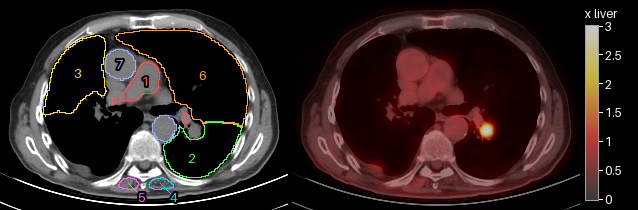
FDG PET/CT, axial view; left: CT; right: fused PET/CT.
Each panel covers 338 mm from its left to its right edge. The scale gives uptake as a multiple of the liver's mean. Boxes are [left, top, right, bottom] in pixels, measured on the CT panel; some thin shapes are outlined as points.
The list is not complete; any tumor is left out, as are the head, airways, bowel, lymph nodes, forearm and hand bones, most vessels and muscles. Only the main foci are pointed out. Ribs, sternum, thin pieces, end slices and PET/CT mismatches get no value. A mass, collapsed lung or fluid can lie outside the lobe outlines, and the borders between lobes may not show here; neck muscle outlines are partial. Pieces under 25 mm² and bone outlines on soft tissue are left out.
Chest.
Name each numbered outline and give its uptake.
1: pulmonary artery, mean uptake 0.7 times the liver's
2: left lower lobe, mean uptake 0.2 times the liver's
3: right upper lobe, mean uptake 0.2 times the liver's
4: left deep back muscles
5: right deep back muscles
6: left upper lobe, mean uptake 0.2 times the liver's
7: aorta, mean uptake 0.7 times the liver's
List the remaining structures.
Right lower lobe: [45, 92, 141, 175]; mean uptake 0.2 times the liver's
Left scapula: [232, 134, 262, 169]
Right scapula: [26, 137, 55, 168]
Sternum: [130, 17, 155, 28]
Vertebrae (parts of three levels): [129, 132, 159, 161] and [131, 167, 138, 172] and [149, 168, 158, 172] and [128, 171, 160, 181] and [141, 183, 145, 187]
Right ribs: [66, 30, 90, 46] and [40, 82, 46, 101] and [36, 107, 42, 123] and [42, 134, 50, 148] and [55, 155, 67, 173] and outline 127,159 129,165 115,183 103,186 94,184 118,172
Left ribs: [200, 27, 209, 34] and [237, 56, 247, 72] and [248, 89, 253, 101] and [245, 114, 251, 127] and [232, 136, 244, 158] and outline 161,158 164,166 173,174 190,180 206,181 192,185 172,179 159,165
There is a focus of increased uptake in the chest, left of the midline, next to the left lower lobe and the left upper lobe (peak over 3 x liver, where the scale ends), at [187, 123, 201, 136].